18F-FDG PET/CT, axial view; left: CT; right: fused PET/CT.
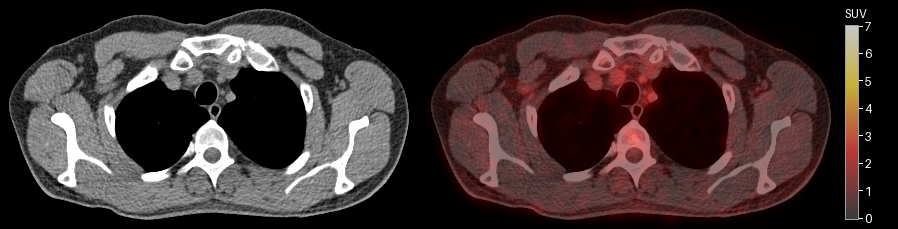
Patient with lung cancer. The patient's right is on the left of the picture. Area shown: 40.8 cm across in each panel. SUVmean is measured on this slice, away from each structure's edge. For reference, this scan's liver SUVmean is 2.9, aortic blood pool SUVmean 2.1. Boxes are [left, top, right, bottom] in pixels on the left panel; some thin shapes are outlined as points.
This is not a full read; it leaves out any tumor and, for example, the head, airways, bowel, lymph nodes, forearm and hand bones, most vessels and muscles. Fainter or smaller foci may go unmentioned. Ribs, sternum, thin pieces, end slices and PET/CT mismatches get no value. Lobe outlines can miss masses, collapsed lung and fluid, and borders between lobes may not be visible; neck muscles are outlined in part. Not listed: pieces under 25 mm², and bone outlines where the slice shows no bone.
The slice passes through the chest.
The left upper lobe is at [218, 69, 303, 167], SUVmean 0.5, well below the liver. Right upper lobe [117, 83, 208, 170]: SUVmean 0.5, well below the liver. Left deep back muscles, [220, 168, 251, 194], SUVmean 0.8. Right deep back muscles, [175, 169, 210, 196], SUVmean 1.0. The left clavicle is at [227, 49, 241, 62]. The right clavicle is at [169, 50, 192, 69], SUVmean 1.6. Left scapula, outline 363,117 368,123 355,134 344,169 352,186 338,193 335,191 337,174 333,167 329,165 308,175 316,167 331,163 343,154 349,143 350,123, SUVmean 0.8. Right scapula outline 56,113 69,116 80,149 106,169 80,159 74,167 75,185 64,184 58,179 67,167 67,137 65,131 52,121: SUVmean 0.8. Sternum: [180, 34, 237, 55]. Vertebra outline 212,122 225,132 226,154 233,160 216,175 214,184 211,175 199,165 178,173 197,154 195,138 198,131: SUVmean 1.8. The right ribs are at [127, 68, 156, 91] and [106, 108, 114, 136] and [187, 145, 193, 153] and [143, 168, 170, 179]. Left ribs at [250, 40, 279, 70] and [301, 85, 311, 111] and [286, 152, 308, 173].